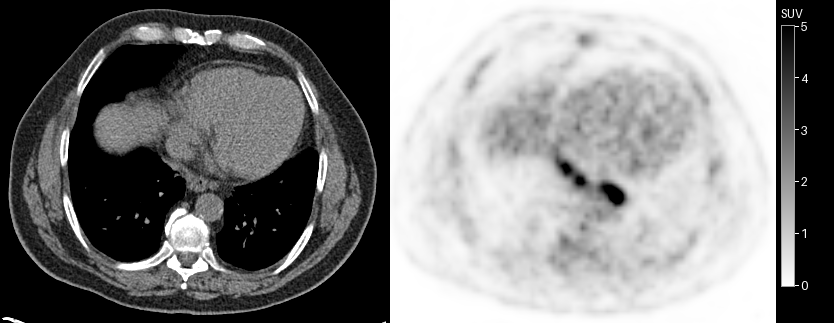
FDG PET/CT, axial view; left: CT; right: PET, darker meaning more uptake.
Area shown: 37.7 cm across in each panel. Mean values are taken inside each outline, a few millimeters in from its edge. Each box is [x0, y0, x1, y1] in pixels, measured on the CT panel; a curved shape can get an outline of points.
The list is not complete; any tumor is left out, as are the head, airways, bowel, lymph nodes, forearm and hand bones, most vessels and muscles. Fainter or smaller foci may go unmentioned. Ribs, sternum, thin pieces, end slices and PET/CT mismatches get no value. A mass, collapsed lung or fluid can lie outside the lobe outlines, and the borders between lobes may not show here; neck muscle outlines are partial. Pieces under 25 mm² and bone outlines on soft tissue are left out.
Lower chest and upper abdomen.
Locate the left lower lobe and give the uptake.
At [217, 173, 313, 269]; SUVmean about 0.8.
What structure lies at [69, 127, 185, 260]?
Right lower lobe, SUVmean about 0.6.
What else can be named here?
Left ventricle: [218, 88, 296, 166]; SUVmean about 1.7
Vertebrae (parts of two levels): [172, 218, 205, 232] and [184, 248, 194, 251] and [169, 256, 179, 264] and [193, 259, 206, 266] and [167, 262, 206, 280]
Right middle lobe: [73, 45, 182, 130]; SUVmean about 0.4
Aorta: [195, 193, 223, 221]; SUVmean about 2.0
Left upper lobe: [275, 150, 317, 194]; SUVmean about 0.5
Right deep back muscles: [130, 268, 179, 289]; SUVmean about 0.7
Left ribs: [300, 76, 317, 112] and [317, 151, 326, 190] and outline 310,225 311,232 299,254 283,269 273,274 286,261 304,231 and [205, 248, 224, 270]
Inferior vena cava: [166, 138, 191, 158]
Myocardium: outline 275,79 293,82 302,95 305,112 296,143 288,155 266,174 259,177 237,174 233,167 249,167 266,161 286,140 297,114 294,93 286,87 270,90 243,120 227,127 217,141 215,125 253,91; SUVmean about 1.6
Right ribs: [76, 54, 100, 94] and [61, 131, 68, 166] and [64, 196, 88, 249] and outline 165,243 168,245 169,254 159,263 140,269 120,266 152,258
Right atrium: [169, 99, 208, 154]; SUVmean about 1.9
Left deep back muscles: [190, 273, 243, 292]; SUVmean about 0.8
Right ventricle: [187, 67, 274, 124]; SUVmean about 1.6
Sternum: [189, 33, 204, 43]
Left atrium: [206, 145, 231, 169]
Liver: [96, 107, 159, 149]; SUVmean about 2.1
Focal uptake in the chest, left of the midline, next to the left lower lobe and the aorta, at [211, 184, 234, 205]: peak over SUV 5, where the scale ends. Focal uptake in the chest, near the midline, next to the right lower lobe, at [167, 158, 195, 186]: peak over SUV 5, where the scale ends.